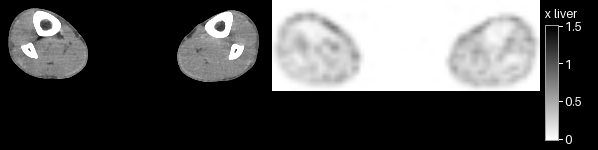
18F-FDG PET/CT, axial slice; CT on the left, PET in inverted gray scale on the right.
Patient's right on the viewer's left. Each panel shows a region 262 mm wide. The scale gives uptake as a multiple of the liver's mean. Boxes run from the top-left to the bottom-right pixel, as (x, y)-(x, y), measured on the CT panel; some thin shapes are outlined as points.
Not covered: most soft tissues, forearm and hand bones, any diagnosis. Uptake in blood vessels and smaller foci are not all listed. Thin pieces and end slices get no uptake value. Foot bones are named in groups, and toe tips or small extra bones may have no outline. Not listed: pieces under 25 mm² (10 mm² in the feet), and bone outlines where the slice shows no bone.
The slice passes through the lower legs.
Outlined structures:
Left fibula: (229, 44)-(243, 59)
Right fibula: (21, 43)-(37, 58)
Left tibia: (205, 11)-(232, 38); mean uptake 0.2 times the liver's
Right tibia: (33, 11)-(60, 36); mean uptake 0.3 times the liver's